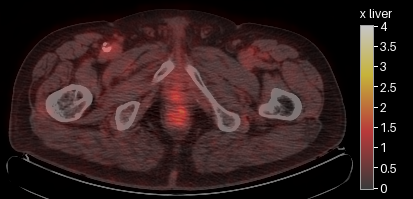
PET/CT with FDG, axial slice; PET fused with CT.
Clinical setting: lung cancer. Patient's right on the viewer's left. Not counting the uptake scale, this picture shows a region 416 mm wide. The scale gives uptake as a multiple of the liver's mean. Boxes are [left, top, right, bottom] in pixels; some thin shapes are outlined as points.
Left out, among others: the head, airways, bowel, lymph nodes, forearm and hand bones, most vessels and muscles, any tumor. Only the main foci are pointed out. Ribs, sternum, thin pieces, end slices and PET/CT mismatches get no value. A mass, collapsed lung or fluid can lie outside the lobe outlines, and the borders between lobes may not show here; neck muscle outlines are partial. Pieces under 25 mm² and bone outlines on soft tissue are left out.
Pelvis.
[{"structure": "left gluteus maximus", "location": "[194, 126, 313, 172]", "uptake": "mean uptake 0.3 times the liver's"}, {"structure": "right gluteus maximus", "location": "[36, 121, 161, 169]", "uptake": "mean uptake 0.3 times the liver's"}, {"structure": "left iliopsoas", "location": "[265, 77, 273, 86]"}, {"structure": "right iliopsoas", "location": "[76, 62, 94, 84]", "uptake": "mean uptake 0.4 times the liver's"}, {"structure": "left ischium and pubic bone", "location": "outline 186,63 198,72 216,102 239,117 235,130 227,132 218,127 213,111 187,73 184,67", "uptake": "mean uptake 0.2 times the liver's"}, {"structure": "right ischium", "location": "[115, 101, 138, 130]", "uptake": "mean uptake 0.3 times the liver's"}, {"structure": "right pubic bone", "location": "[153, 59, 173, 83]"}, {"structure": "left femur", "location": "[259, 88, 301, 120]", "uptake": "mean uptake 0.1 times the liver's"}, {"structure": "right femur", "location": "[45, 84, 92, 121]", "uptake": "mean uptake 0.2 times the liver's"}]